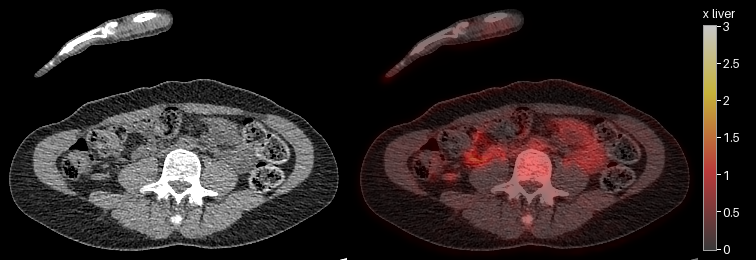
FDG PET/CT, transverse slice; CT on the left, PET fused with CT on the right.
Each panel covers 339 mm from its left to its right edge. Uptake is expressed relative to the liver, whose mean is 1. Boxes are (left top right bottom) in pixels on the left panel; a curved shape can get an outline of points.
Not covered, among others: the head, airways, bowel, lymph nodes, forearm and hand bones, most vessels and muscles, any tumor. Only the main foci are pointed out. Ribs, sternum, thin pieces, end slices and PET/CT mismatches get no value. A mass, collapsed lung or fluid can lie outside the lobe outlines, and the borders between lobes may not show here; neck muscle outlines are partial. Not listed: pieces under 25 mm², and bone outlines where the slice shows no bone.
Abdominal level.
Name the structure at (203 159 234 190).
Left psoas, mean uptake 0.3 times the liver's.
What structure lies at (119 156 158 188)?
Right psoas, mean uptake 0.3 times the liver's.
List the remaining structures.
Aorta: (183 136 192 146)
Vertebra: (143 149 216 204); mean uptake 0.9 times the liver's
Right deep back muscles: (114 196 173 236); mean uptake 0.2 times the liver's
Left deep back muscles: (183 199 238 236); mean uptake 0.2 times the liver's